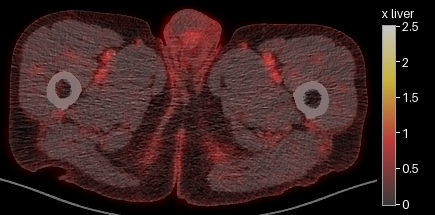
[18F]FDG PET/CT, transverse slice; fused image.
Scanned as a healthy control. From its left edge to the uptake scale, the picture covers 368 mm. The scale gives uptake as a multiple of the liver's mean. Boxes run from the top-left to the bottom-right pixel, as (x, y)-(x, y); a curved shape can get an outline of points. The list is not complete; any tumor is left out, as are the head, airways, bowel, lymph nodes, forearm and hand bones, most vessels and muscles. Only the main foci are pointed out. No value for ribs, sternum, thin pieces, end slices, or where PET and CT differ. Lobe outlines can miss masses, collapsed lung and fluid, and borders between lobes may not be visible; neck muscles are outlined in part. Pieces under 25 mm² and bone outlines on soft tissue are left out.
Level of the upper thighs, below the pelvic bones.
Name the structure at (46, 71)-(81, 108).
Right femur, about 0.2 x liver.
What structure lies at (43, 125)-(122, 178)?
Right gluteus maximus, about 0.2 x liver.
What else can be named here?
Left femur: (294, 80)-(328, 118); about 0.1 x liver
Left gluteus maximus: (214, 130)-(324, 189); about 0.2 x liver